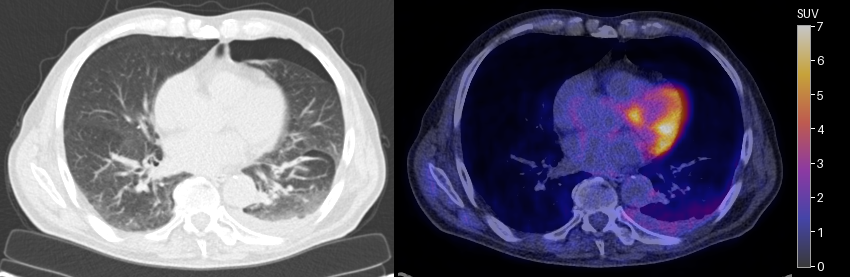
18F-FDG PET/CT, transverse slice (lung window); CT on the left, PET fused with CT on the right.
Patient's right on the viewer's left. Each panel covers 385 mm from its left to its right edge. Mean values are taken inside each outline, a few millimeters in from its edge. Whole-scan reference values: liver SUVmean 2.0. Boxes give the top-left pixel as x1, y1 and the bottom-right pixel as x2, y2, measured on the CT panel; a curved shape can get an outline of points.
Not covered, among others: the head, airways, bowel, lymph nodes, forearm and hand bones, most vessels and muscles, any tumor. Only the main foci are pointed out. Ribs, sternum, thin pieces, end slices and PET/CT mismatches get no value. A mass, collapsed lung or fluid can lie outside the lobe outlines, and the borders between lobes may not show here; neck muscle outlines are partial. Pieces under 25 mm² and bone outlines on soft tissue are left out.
Chest.
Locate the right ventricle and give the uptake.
At x1=205 y1=68 x2=253 y2=104; SUVmean about 1.1, below the liver.
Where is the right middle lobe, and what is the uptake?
At x1=63 y1=42 x2=210 y2=143; SUVmean about 0.4, well below the liver.
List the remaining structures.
Vertebrae (parts of two levels): x1=176 y1=178 x2=204 y2=204 and outline 213,207 218,216 216,223 219,227 224,227 232,233 235,238 233,243 226,243 215,229 206,229 211,221 211,215 205,210 and x1=183 y1=216 x2=196 y2=231 and x1=197 y1=239 x2=205 y2=254
Right ribs: outline 86,50 90,52 71,81 61,121 57,126 57,107 66,73 and x1=59 y1=161 x2=78 y2=206 and outline 177,209 182,213 182,221 165,238 155,240 148,237 151,233 170,223 174,219 and x1=91 y1=218 x2=122 y2=240
Left ventricle: x1=234 y1=96 x2=273 y2=138; SUVmean about 3.4, above the liver
Left deep back muscles: x1=208 y1=238 x2=248 y2=257; SUVmean about 0.7
Right deep back muscles: x1=160 y1=238 x2=196 y2=255; SUVmean about 0.9
Myocardium: x1=226 y1=84 x2=287 y2=147; SUVmean about 4.5, well above the liver
Left ribs: outline 313,50 321,53 335,68 341,79 344,94 339,91 336,82 and x1=343 y1=128 x2=353 y2=164 and outline 342,182 341,191 332,208 316,223 322,212 320,209 323,202 333,191 333,188 and outline 222,208 242,227 281,240 273,243 248,243 238,238 231,226 220,219
Sternum: x1=193 y1=26 x2=219 y2=37
Left atrium: x1=171 y1=132 x2=242 y2=172; SUVmean about 1.3, below the liver
Right lower lobe: x1=63 y1=124 x2=190 y2=231; SUVmean about 0.6, well below the liver
Left upper lobe: x1=228 y1=38 x2=344 y2=160 and x1=216 y1=44 x2=224 y2=57; SUVmean about 0.4, well below the liver
Right atrium: x1=154 y1=75 x2=185 y2=127; SUVmean about 1.3, below the liver
Aorta: x1=179 y1=95 x2=218 y2=131 and x1=223 y1=175 x2=255 y2=206; SUVmean about 1.3, below the liver
Right scapula: outline 32,164 44,170 64,206 56,202 39,183 32,171; SUVmean about 1.1
Left lower lobe: x1=242 y1=148 x2=338 y2=217; SUVmean about 0.9, below the liver
Right upper lobe: x1=97 y1=35 x2=218 y2=51